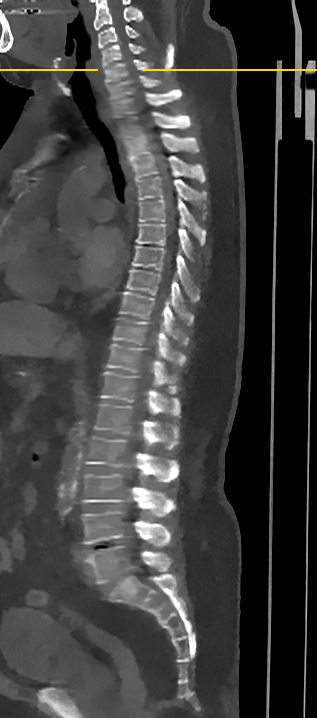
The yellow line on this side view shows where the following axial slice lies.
The slice is at C5.
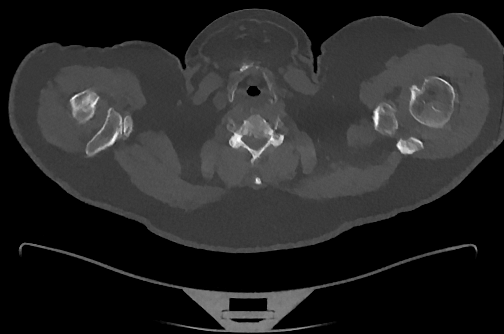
Axial CT, bone window.
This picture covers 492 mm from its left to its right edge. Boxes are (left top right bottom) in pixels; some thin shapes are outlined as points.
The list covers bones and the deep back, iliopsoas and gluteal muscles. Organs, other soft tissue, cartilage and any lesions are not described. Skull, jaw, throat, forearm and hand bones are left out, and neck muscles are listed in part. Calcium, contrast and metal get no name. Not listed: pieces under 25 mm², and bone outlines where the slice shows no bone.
C5 vertebra at (227 116 270 160) and (265 138 283 147) and (274 118 281 127). The part of C6 is at (274 133 281 138). The left clavicle is at (368 102 398 134). The right clavicle is at (122 113 134 138). Left humerus: (408 75 455 127). The right humerus is at (67 89 100 127). Left scapula at (397 136 422 155). Right scapula: (87 108 123 157). The left deep back muscles (part) are at (264 150 292 178). The right deep back muscles (part) are at (224 160 242 176).